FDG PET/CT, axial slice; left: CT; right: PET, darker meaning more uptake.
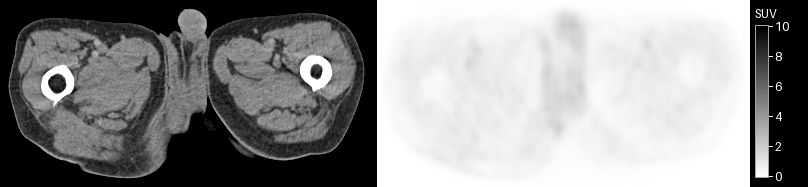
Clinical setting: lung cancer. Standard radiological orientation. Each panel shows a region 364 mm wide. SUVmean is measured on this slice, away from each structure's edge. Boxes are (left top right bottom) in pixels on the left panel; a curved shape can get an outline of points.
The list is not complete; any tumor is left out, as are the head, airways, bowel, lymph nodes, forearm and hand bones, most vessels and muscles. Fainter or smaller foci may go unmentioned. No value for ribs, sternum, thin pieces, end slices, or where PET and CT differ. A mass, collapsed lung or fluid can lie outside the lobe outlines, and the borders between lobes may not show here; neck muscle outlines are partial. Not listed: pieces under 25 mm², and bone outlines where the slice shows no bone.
Upper thighs.
The left gluteus maximus is at (302 115 325 134). Right gluteus maximus (49 114 119 156): SUVmean 0.8. Left femur (300 55 331 89): SUVmean 0.3. Right femur, (41 65 73 102), SUVmean 0.3.